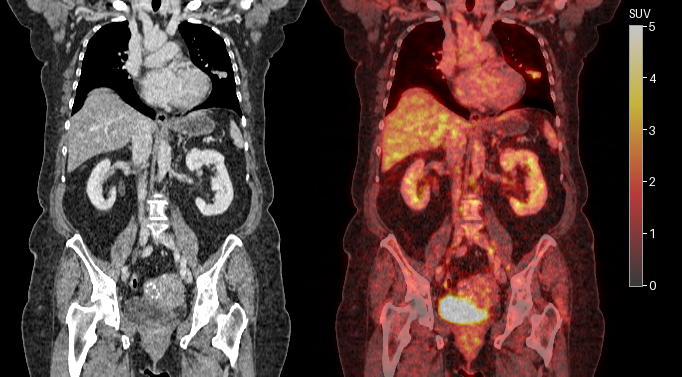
[18F]FDG PET/CT, coronal view; left: CT; right: fused PET/CT.
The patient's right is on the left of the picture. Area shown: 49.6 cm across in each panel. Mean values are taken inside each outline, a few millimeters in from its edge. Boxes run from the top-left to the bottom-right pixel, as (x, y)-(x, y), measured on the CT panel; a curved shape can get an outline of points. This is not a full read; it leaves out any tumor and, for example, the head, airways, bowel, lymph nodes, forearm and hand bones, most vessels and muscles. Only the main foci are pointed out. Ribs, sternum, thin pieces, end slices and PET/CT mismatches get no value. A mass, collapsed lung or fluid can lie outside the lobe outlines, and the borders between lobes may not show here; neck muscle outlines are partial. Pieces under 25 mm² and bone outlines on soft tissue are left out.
The plane lies in the middle of the trunk.
| Structure | Location | Uptake |
|---|---|---|
| left adrenal gland | (177, 135)-(181, 145) | - |
| urinary bladder | (124, 296)-(172, 320) | peak above SUV 5, the top of the scale |
| left kidney | (186, 148)-(232, 215) | SUVmean 2.6, similar to the liver |
| right kidney | (87, 159)-(115, 209) | SUVmean 2.4, similar to the liver |
| liver | (67, 88)-(138, 172) and (150, 122)-(154, 130) | SUVmean 2.6 |
| left lower lobe | (193, 79)-(241, 115) | SUVmean 0.3, well below the liver |
| right lower lobe | outline (82, 66) (83, 68) (86, 68) (87, 66) (88, 68) (98, 69) (99, 71) (103, 71) (104, 73) (108, 73) (109, 75) (112, 75) (113, 77) (116, 77) (120, 81) (123, 81) (124, 83) (131, 83) (131, 85) (133, 86) (133, 91) (136, 94) (136, 97) (138, 98) (138, 100) (145, 107) (147, 107) (148, 109) (150, 109) (152, 111) (153, 117) (150, 117) (149, 115) (146, 115) (145, 113) (139, 112) (136, 108) (134, 108) (133, 106) (131, 106) (130, 104) (125, 102) (118, 95) (118, 92) (115, 89) (112, 89) (111, 87) (106, 87) (105, 85) (101, 85) (100, 87) (93, 87) (92, 89) (87, 91) (84, 94) (84, 100) (80, 108) (78, 110) (76, 110) (75, 112) (71, 113) (73, 112) (73, 103) (74, 99) (76, 97) (76, 88) (80, 80) | SUVmean 0.5, well below the liver |
| right middle lobe | (82, 60)-(131, 82) | SUVmean 0.6, well below the liver |
| left upper lobe | (179, 23)-(232, 78) and (211, 73)-(219, 83) | SUVmean 0.6, well below the liver |
| right upper lobe | (84, 21)-(129, 61) | SUVmean 0.5, well below the liver |
| spleen | (229, 122)-(242, 147) | SUVmean 2.0, below the liver |
| stomach | (168, 113)-(213, 136) | SUVmean 1.2, below the liver |
| left thyroid lobe | (159, 0)-(168, 14) | SUVmean 1.5, below the liver |
| right thyroid lobe | (139, 0)-(151, 10) | SUVmean 1.4, below the liver |
| myocardium | (174, 66)-(210, 108) | SUVmean 1.3, below the liver |
| left atrium | (141, 68)-(178, 104) | SUVmean 1.9, below the liver |
| left ventricle | (176, 75)-(199, 102) | SUVmean 1.9, below the liver |
| aorta | (157, 141)-(170, 179) and (144, 32)-(166, 52) | SUVmean 2.0, below the liver |
| left iliac artery | (181, 257)-(185, 277) | - |
| right iliac artery | (142, 246)-(150, 256) and (121, 266)-(126, 271) | - |
| left iliac vein | (158, 233)-(174, 248) and (184, 268)-(191, 282) | SUVmean 1.5, below the liver |
| right common iliac vein | (139, 229)-(148, 245) | SUVmean 2.0, below the liver |
| right iliac vein | (121, 270)-(128, 280) | - |
| inferior vena cava | (132, 114)-(152, 164) and (137, 178)-(145, 226) | SUVmean 2.2, below the liver |
| portal and splenic vein | (206, 135)-(213, 142) | - |
| pulmonary artery | (144, 43)-(177, 67) | SUVmean 2.0, below the liver |
| left gluteus medius | (226, 246)-(253, 301) | SUVmean 1.2 |
| right gluteus medius | (55, 251)-(78, 310) | SUVmean 1.0 |
| left gluteus minimus | (216, 266)-(227, 303) | SUVmean 1.1 |
| right gluteus minimus | (75, 259)-(91, 301) | SUVmean 1.1 |
| left iliopsoas | outline (174, 208) (194, 234) (195, 243) (197, 244) (198, 264) (203, 263) (216, 249) (221, 251) (216, 262) (200, 275) (193, 273) (192, 268) (184, 260) (176, 243) (173, 218) | SUVmean 1.1 |
| right iliopsoas | outline (132, 219) (136, 223) (136, 230) (134, 231) (130, 252) (119, 266) (116, 277) (108, 277) (90, 258) (90, 253) (98, 259) (109, 261) (112, 248) (118, 236) | SUVmean 1.1 |
| left ilium, acetabulum and ischium | outline (229, 234) (235, 234) (241, 240) (241, 245) (236, 245) (231, 249) (217, 272) (215, 285) (217, 307) (211, 311) (207, 322) (189, 339) (186, 348) (182, 348) (179, 344) (179, 339) (182, 336) (187, 336) (192, 329) (193, 311) (198, 293) (197, 278) (211, 268) (222, 256) (222, 248) | SUVmean 1.3 |
| right ilium and acetabulum | outline (73, 234) (79, 234) (89, 258) (99, 270) (102, 270) (106, 276) (114, 281) (114, 297) (116, 298) (118, 315) (116, 329) (114, 325) (105, 323) (105, 319) (110, 314) (108, 306) (102, 301) (91, 299) (93, 285) (87, 266) (80, 255) (72, 247) (67, 247) (66, 245) (67, 240) (72, 238) | SUVmean 1.4 |
| right inferior pubic (ischiopubic) ramus and ischium | (121, 336)-(128, 348) | - |
| left clavicle | (187, 0)-(199, 8) | - |
| right clavicle | (113, 0)-(125, 8) | - |
| left femur | (203, 304)-(246, 365) | SUVmean 1.1 |
| right femur | (66, 300)-(111, 376) | SUVmean 1.0 |
| left humerus | (240, 0)-(253, 8) | - |
| vertebrae (parts of three levels) | (154, 193)-(161, 196) and (147, 201)-(166, 218) and (147, 223)-(167, 237) | - |
| right ribs | (112, 17)-(124, 22) and (93, 26)-(100, 31) and (83, 39)-(86, 46) and (79, 53)-(83, 59) and (76, 69)-(80, 76) and (73, 81)-(76, 89) and (69, 99)-(72, 108) and (65, 120)-(68, 128) and (62, 146)-(65, 153) and (61, 176)-(64, 181) | - |
| left ribs | (188, 19)-(199, 23) and (212, 28)-(218, 33) and (224, 39)-(228, 46) and (228, 51)-(233, 57) and (232, 64)-(236, 70) and (235, 77)-(239, 83) and (236, 92)-(239, 100) and (242, 116)-(244, 125) and (245, 143)-(247, 149) | - |